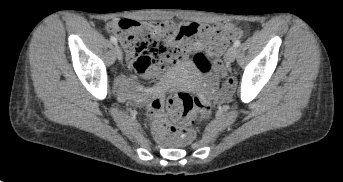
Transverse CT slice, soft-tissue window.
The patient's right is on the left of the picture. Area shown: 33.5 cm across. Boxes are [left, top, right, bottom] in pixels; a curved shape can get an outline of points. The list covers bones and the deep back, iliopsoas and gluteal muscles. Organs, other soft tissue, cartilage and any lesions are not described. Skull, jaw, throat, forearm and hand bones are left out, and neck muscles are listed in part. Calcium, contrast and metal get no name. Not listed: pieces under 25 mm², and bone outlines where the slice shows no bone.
The slice passes through the pelvis.
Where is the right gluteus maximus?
Outline 38,88 108,122 132,145 137,155 129,157 94,132 48,117 39,100.
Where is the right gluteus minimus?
Outline 55,27 60,27 63,32 64,57 83,89 70,83 53,60 50,36.
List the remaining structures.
Sacrum: [161, 149, 186, 164] and [193, 147, 209, 158] and [138, 149, 152, 160]
Left ilium: [241, 36, 280, 101]
Right iliopsoas: [68, 16, 112, 61]
Left gluteus maximus: outline 304,93 305,106 295,120 258,132 231,148 216,152 216,147 247,119 271,112
Right ilium: [68, 35, 106, 98]
Left gluteus minimus: outline 289,35 294,35 291,67 271,91 264,92 264,87 281,63 282,48
Right gluteus medius: [30, 27, 67, 95] and [84, 104, 92, 109]
Left iliopsoas: outline 273,18 283,19 285,26 273,34 248,63 239,63 236,58 239,45
Left gluteus medius: outline 298,32 308,33 315,47 314,75 308,91 285,103 253,112 255,105 295,67 298,58 293,45